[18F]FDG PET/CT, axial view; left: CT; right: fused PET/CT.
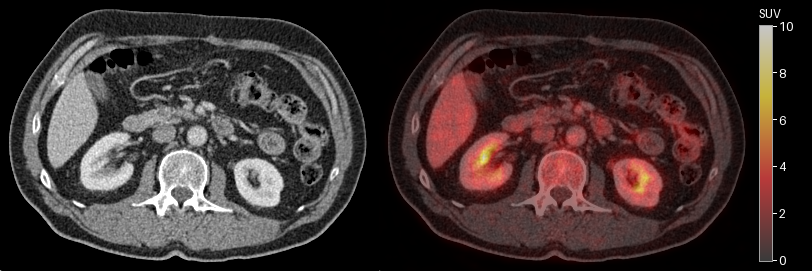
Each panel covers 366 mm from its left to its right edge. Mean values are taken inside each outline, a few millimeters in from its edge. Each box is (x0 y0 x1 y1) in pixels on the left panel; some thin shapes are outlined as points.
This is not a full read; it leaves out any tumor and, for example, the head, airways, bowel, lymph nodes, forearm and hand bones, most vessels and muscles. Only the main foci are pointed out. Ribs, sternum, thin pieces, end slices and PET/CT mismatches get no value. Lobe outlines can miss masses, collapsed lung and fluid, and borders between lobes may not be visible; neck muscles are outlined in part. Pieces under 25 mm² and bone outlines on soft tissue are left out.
The slice passes through the abdomen.
| Structure | Location | Uptake |
|---|---|---|
| gallbladder | (86 73 106 98) | SUVmean 1.6 |
| left kidney | (234 157 282 206) | SUVmean 3.5 |
| right kidney | (80 133 133 189) | SUVmean 3.6 |
| liver | (47 73 97 167) | SUVmean 2.7 |
| pancreas | (144 105 193 124) | SUVmean 1.8 |
| aorta | (188 125 207 146) | SUVmean 2.4 |
| inferior vena cava | (152 125 174 141) | SUVmean 2.2 |
| left deep back muscles | (184 211 273 247) | SUVmean 0.7 |
| right deep back muscles | (86 208 174 244) | SUVmean 0.7 |
| left psoas | (209 165 223 198) | SUVmean 0.9 |
| right psoas | (140 161 153 192) | SUVmean 0.9 |
| vertebra | outline 180,150 191,151 202,157 207,167 207,178 202,188 203,198 228,210 195,209 191,204 183,206 184,202 194,196 194,191 188,186 179,184 170,190 170,195 177,204 169,203 162,213 158,213 157,207 151,203 139,206 132,204 140,204 160,193 161,161 169,153 | SUVmean 2.7 |
| right ribs | (34 113 39 132) and (41 168 50 187) and (74 201 83 206) | - |
| left rib | (331 168 337 178) | - |
Increased uptake in or close to the left kidney lies at (253 163 272 194); peak SUV 7.0 in this picture. Increased uptake in or close to the right kidney lies at (94 142 118 175) and (109 168 122 180); highest among them: peak SUV 9.3 in this picture.